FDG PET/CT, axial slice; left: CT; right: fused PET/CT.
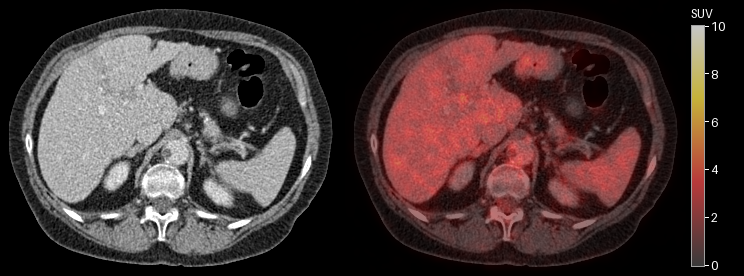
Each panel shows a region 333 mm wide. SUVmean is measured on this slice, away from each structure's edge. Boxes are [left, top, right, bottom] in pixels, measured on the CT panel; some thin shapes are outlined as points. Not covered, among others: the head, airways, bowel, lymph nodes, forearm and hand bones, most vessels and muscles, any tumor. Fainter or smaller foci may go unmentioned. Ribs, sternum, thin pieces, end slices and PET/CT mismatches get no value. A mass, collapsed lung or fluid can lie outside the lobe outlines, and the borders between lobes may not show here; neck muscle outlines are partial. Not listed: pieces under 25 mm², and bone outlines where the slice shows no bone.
Abdominal level.
| Structure | Location | Uptake |
|---|---|---|
| left adrenal gland | [197, 142, 213, 165] | - |
| right adrenal gland | [126, 145, 146, 156] | - |
| left kidney | [203, 177, 233, 205] | - |
| right kidney | [104, 162, 130, 190] | - |
| liver | [37, 35, 193, 202] | SUVmean 2.8 |
| pancreas | [204, 119, 220, 139] | - |
| spleen | [215, 126, 296, 205] | SUVmean 2.5, similar to the liver |
| stomach | [169, 46, 217, 79] and [221, 99, 236, 115] | SUVmean 2.3, below the liver |
| aorta | [166, 140, 188, 164] | SUVmean 2.6, similar to the liver |
| inferior vena cava | [137, 122, 162, 144] | SUVmean 2.2, below the liver |
| portal and splenic vein | [221, 140, 254, 155] and [135, 83, 142, 91] and [203, 129, 208, 138] | - |
| left deep back muscles | [169, 217, 226, 252] | SUVmean 0.8 |
| right deep back muscles | [90, 217, 153, 248] | SUVmean 0.8 |
| vertebrae (parts of two levels) | [143, 163, 183, 188] and [147, 189, 174, 196] and [141, 206, 151, 222] and [172, 208, 177, 218] and [149, 212, 174, 239] | SUVmean 2.2 |
| right ribs | [26, 134, 31, 151] and [63, 208, 80, 221] and [101, 214, 117, 218] | - |
| left ribs | [301, 156, 310, 176] and [197, 212, 216, 218] and [229, 219, 250, 227] | - |